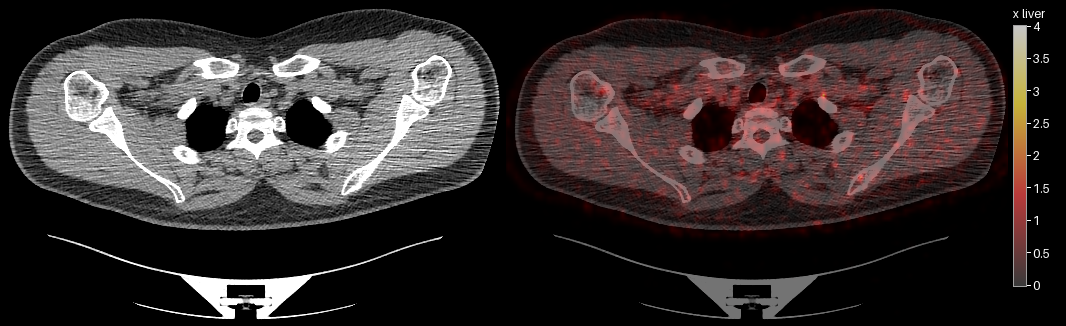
18F-FDG PET/CT, axial view; CT on the left, PET fused with CT on the right.
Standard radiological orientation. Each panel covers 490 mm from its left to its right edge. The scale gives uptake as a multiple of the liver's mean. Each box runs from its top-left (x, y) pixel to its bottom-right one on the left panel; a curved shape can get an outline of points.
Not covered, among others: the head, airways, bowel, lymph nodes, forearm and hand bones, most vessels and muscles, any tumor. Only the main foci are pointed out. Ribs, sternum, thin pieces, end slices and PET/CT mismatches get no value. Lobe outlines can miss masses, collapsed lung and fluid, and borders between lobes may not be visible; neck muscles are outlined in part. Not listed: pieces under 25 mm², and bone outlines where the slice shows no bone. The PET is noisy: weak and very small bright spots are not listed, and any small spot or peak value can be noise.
Level of the thoracic inlet.
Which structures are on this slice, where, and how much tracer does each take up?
The left upper lobe is at (288, 103) to (325, 144), mean uptake 0.2 times the liver's. Right upper lobe, (188, 108) to (225, 149), mean uptake 0.2 times the liver's. Left deep back muscles, (261, 148) to (292, 174), mean uptake 0.4 times the liver's. Right deep back muscles, (221, 149) to (253, 179), mean uptake 0.3 times the liver's. Left clavicle, (274, 55) to (319, 76), mean uptake 0.2 times the liver's. Right clavicle, (193, 58) to (238, 78), mean uptake 0.4 times the liver's. The left humerus is at (411, 55) to (451, 106), mean uptake 0.3 times the liver's. Right humerus (64, 70) to (108, 121): mean uptake 0.3 times the liver's. The left scapula is at outline (406, 94) (426, 106) (427, 114) (411, 125) (367, 180) (344, 194) (342, 189) (347, 177) (376, 157) (390, 142) (395, 114), mean uptake 0.4 times the liver's. The right scapula is at outline (105, 107) (110, 107) (122, 124) (132, 156) (153, 173) (178, 186) (182, 200) (177, 201) (165, 185) (136, 165) (103, 133) (90, 129) (90, 121), mean uptake 0.4 times the liver's. Vertebrae (parts of two levels): (241, 108) to (269, 116) and (227, 120) to (281, 157). The right ribs are at (178, 98) to (195, 117) and (226, 120) to (236, 132) and (173, 146) to (198, 162). The left ribs are at (311, 97) to (330, 111) and (275, 118) to (284, 130) and (325, 132) to (344, 151).